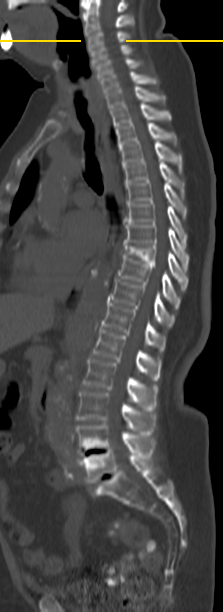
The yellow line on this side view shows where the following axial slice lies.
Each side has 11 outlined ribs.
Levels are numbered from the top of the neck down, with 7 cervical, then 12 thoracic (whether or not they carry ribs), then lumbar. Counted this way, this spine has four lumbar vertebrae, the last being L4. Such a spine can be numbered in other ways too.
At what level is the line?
The slice is at C3.
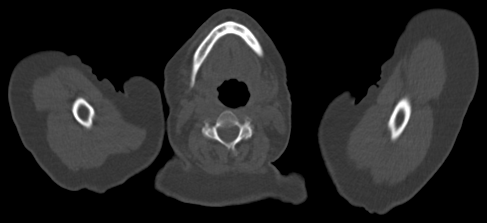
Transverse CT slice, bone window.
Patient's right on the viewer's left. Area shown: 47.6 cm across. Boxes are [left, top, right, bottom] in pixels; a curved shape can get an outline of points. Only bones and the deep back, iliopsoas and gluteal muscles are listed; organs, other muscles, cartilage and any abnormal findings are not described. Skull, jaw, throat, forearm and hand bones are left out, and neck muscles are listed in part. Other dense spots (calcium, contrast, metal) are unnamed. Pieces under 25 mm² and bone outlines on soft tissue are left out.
The C3 vertebra is at outline 226,110 234,113 239,124 246,121 246,116 251,119 251,137 241,138 234,145 235,155 225,144 203,132 206,119 211,129 218,116. The left humerus is at [387, 98, 410, 142]. Right humerus: [72, 97, 95, 130].